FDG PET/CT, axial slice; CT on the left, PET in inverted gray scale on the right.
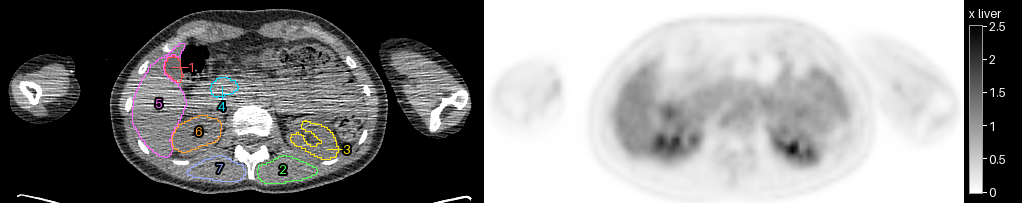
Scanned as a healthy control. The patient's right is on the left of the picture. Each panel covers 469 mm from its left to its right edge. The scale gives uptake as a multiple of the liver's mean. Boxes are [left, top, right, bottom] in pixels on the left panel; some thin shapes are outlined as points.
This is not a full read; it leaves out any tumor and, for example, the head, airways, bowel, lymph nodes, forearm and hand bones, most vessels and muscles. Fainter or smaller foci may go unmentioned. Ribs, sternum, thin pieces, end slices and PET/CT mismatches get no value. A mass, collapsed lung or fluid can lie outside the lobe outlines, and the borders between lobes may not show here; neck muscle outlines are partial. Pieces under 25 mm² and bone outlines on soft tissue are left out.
Abdominal level.
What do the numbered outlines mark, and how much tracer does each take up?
1: gallbladder, mean uptake 0.6 times the liver's
2: left deep back muscles, mean uptake 0.3 times the liver's
3: left kidney, mean uptake 1.2 times the liver's
4: pancreas, mean uptake 0.7 times the liver's
5: liver, mean uptake on this slice 1.0 times the whole liver's mean
6: right kidney, mean uptake 1.3 times the liver's
7: right deep back muscles, mean uptake 0.2 times the liver's
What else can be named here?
Aorta: [259, 97, 266, 105]
Left psoas: [273, 127, 279, 140]
Right psoas: [223, 132, 228, 141]
Left humerus: [430, 89, 467, 130]; mean uptake 0.1 times the liver's
Right humerus: [20, 81, 41, 104]; mean uptake 0.2 times the liver's
Vertebrae (parts of two levels): [233, 105, 271, 135] and [235, 145, 240, 157] and [261, 145, 268, 157] and [240, 150, 263, 178]; mean uptake 0.7 times the liver's
Right ribs: [164, 45, 169, 51] and [140, 62, 146, 72] and [126, 99, 131, 111] and [138, 141, 148, 152] and [173, 161, 188, 164]
Left ribs: [347, 58, 356, 67] and [364, 85, 369, 95] and [360, 132, 366, 143] and [323, 159, 336, 164]
On PET there is increased uptake at [304, 145, 312, 153], in or next to the left kidney (peak uptake 2.4 times the liver's mean).